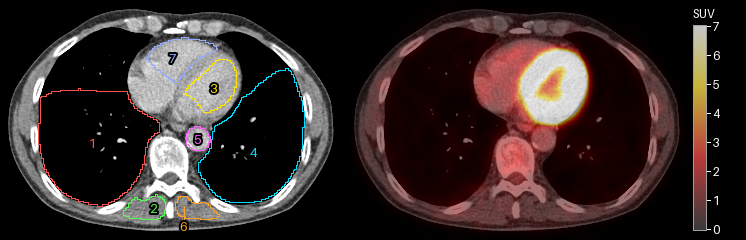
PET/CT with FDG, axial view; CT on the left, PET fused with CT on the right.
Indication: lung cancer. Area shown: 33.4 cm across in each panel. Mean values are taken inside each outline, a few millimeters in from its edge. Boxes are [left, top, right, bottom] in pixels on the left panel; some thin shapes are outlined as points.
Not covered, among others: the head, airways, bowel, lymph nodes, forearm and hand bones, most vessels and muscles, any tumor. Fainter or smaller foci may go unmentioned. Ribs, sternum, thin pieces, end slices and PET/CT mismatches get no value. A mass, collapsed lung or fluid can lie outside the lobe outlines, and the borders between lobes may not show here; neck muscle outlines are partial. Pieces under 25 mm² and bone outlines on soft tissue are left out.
Thoracic level.
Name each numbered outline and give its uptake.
1: right lower lobe, SUVmean about 0.4
2: right deep back muscles, SUVmean about 0.8
3: left ventricle, over SUV 7, where the scale ends
4: left lower lobe, SUVmean about 0.4
5: aorta, SUVmean about 1.5
6: left deep back muscles, SUVmean about 0.6
7: right ventricle, SUVmean about 2.5
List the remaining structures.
Right middle lobe: [41, 28, 147, 95]; SUVmean about 0.4
Left upper lobe: outline 228,33 253,37 288,67 275,70 241,96 246,85 245,66 231,43 220,36; SUVmean about 0.3
Myocardium: outline 217,50 227,51 239,59 244,66 245,87 231,112 211,119 205,114 224,106 234,95 237,87 234,63 227,58 215,59 182,93 178,83 195,62; over SUV 7, where the scale ends
Left atrium: [175, 94, 204, 116]; over SUV 7, where the scale ends
Right atrium: [125, 59, 176, 113]; SUVmean about 1.7
Vertebrae (parts of two levels): [144, 138, 198, 201] and [167, 202, 172, 215]; SUVmean about 2.1
Right ribs: [55, 37, 76, 55] and [34, 77, 43, 101] and [31, 125, 37, 150] and [41, 173, 63, 199] and [97, 203, 124, 213]
Left ribs: [271, 45, 296, 67] and [303, 93, 311, 119] and [302, 137, 310, 162] and [269, 179, 294, 204] and [210, 199, 237, 212]